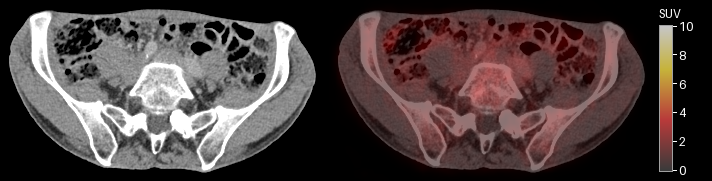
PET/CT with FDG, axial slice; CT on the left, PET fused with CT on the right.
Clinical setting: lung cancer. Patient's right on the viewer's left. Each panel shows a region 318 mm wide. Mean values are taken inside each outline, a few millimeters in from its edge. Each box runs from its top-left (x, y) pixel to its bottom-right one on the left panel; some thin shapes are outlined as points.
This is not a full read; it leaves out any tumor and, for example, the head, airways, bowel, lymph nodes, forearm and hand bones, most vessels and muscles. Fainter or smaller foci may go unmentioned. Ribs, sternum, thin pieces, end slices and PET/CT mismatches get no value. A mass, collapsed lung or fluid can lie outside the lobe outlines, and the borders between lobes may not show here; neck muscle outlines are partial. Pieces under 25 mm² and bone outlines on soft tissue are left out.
The slice passes through the pelvis.
| Structure | Location | Uptake |
|---|---|---|
| left iliac artery | (186, 57) to (203, 78) | - |
| right iliac artery | (144, 42) to (156, 56) | - |
| left iliac vein | (157, 49) to (187, 68) and (184, 74) to (196, 87) | - |
| right iliac vein | (123, 54) to (147, 85) | - |
| left paraspinal muscles | (161, 142) to (194, 167) | mean SUV 0.6 |
| right paraspinal muscles | (117, 137) to (150, 167) | mean SUV 0.6 |
| left gluteus maximus | (228, 152) to (242, 161) | - |
| right gluteus maximus | (71, 142) to (82, 150) | - |
| left gluteus medius | outline (300, 60) (310, 68) (310, 82) (297, 104) (256, 141) (245, 147) (232, 147) (231, 140) (241, 126) (261, 106) (276, 99) (291, 85) | mean SUV 0.7 |
| right gluteus medius | outline (15, 60) (28, 66) (80, 123) (85, 132) (83, 139) (67, 134) (38, 110) (18, 84) | mean SUV 0.7 |
| right gluteus minimus | (24, 39) to (28, 54) | - |
| left iliacus muscle | outline (272, 48) (276, 51) (276, 68) (264, 93) (234, 107) (223, 104) (221, 97) (228, 89) (251, 88) (265, 78) | mean SUV 0.8 |
| left psoas muscle | (201, 51) to (228, 84) | mean SUV 0.8 |
| right iliopsoas muscle | (95, 42) to (128, 82) and outline (51, 48) (56, 51) (67, 79) (74, 83) (96, 83) (102, 96) (81, 99) (67, 91) (55, 78) (49, 62) | mean SUV 0.9 |
| left iliac bone | outline (278, 22) (293, 29) (287, 46) (287, 79) (236, 126) (223, 146) (222, 154) (210, 168) (203, 170) (197, 149) (217, 124) (218, 108) (245, 108) (271, 85) (277, 68) (274, 28) | mean SUV 1.2 |
| right iliac bone | outline (44, 11) (51, 15) (46, 26) (46, 54) (51, 71) (57, 82) (75, 99) (84, 103) (99, 102) (100, 118) (116, 142) (116, 150) (108, 165) (98, 161) (88, 132) (74, 109) (38, 73) (32, 62) (31, 17) | mean SUV 1.2 |
| sacrum | (171, 109) to (217, 138) and (100, 105) to (147, 134) and (149, 132) to (167, 153) | mean SUV 1.1 |
| vertebra | (129, 63) to (193, 108) | mean SUV 1.9 |